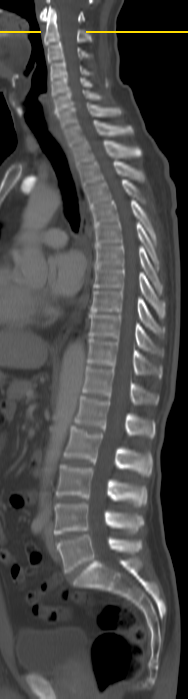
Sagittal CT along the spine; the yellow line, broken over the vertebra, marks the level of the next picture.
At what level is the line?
Level: C2.
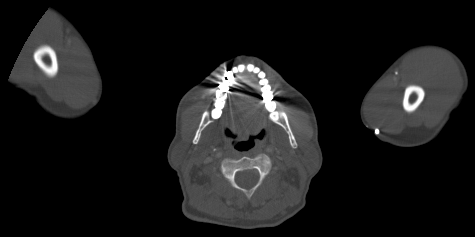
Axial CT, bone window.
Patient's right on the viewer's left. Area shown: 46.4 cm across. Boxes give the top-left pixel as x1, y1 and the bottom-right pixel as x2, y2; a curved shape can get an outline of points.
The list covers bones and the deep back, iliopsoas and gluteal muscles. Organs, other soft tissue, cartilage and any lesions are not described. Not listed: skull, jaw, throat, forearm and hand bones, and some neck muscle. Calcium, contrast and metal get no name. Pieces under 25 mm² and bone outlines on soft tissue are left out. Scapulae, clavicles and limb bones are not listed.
C2 vertebra: x1=221 y1=153 x2=271 y2=197.